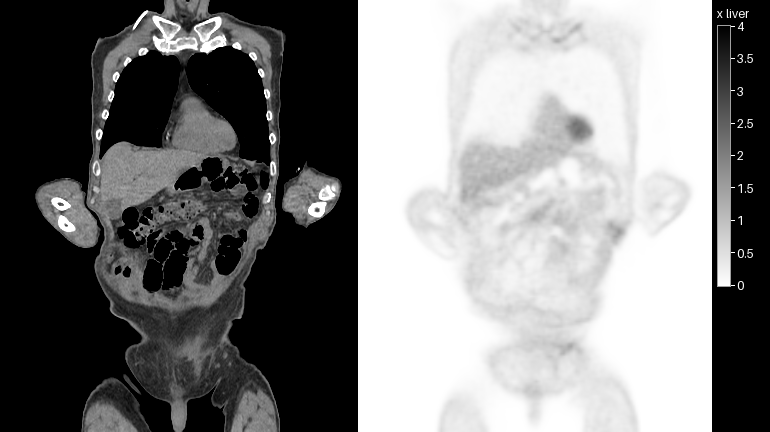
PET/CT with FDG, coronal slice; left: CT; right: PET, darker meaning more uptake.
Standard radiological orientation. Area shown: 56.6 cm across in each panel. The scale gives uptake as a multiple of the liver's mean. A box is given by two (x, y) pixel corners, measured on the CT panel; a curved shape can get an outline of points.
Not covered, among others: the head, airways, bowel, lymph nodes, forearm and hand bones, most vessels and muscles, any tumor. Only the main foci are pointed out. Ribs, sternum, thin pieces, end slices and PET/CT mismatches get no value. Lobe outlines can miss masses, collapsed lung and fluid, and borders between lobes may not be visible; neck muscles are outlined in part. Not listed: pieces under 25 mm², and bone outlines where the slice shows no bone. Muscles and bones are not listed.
The plane lies in the front part of the trunk.
Gallbladder (105, 201)-(121, 219): mean uptake 0.8 times the liver's. Liver (100, 144)-(206, 210): here 1.0 times the whole liver's mean. Left lower lobe at (259, 155)-(268, 164). Right lower lobe: (100, 149)-(106, 157). Right middle lobe, (101, 103)-(169, 148), mean uptake 0.2 times the liver's. Left upper lobe, (186, 48)-(268, 160), mean uptake 0.1 times the liver's. Right upper lobe, (113, 53)-(179, 109), mean uptake 0.1 times the liver's. Stomach, (168, 157)-(227, 195), mean uptake 0.2 times the liver's. Myocardium, (205, 117)-(238, 150), mean uptake 1.4 times the liver's. The left ventricle is at (213, 123)-(233, 147), mean uptake 1.7 times the liver's. Right ventricle (172, 97)-(217, 153): mean uptake 0.9 times the liver's.